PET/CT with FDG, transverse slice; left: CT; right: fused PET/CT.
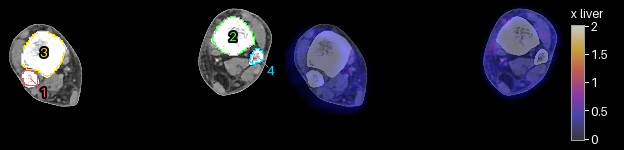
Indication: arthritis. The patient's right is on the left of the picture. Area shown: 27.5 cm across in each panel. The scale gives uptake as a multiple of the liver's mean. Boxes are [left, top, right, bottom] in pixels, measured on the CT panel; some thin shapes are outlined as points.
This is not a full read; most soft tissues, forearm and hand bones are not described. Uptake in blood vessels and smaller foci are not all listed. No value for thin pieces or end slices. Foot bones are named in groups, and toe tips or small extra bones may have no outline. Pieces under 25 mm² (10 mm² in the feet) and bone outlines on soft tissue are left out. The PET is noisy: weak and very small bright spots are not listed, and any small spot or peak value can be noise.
The slice passes through the lower legs.
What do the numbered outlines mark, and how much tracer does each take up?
1: right fibula
2: left tibia, mean uptake 0.1 times the liver's
3: right tibia, mean uptake 0.2 times the liver's
4: left fibula